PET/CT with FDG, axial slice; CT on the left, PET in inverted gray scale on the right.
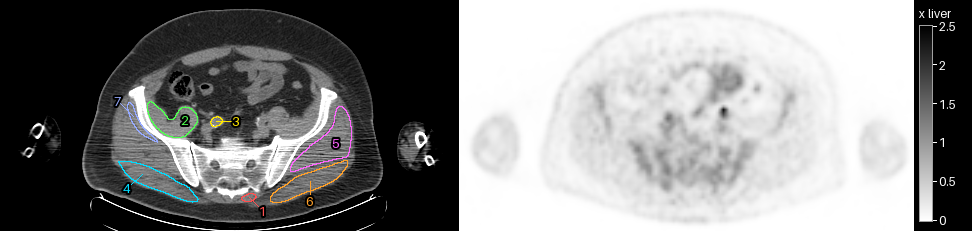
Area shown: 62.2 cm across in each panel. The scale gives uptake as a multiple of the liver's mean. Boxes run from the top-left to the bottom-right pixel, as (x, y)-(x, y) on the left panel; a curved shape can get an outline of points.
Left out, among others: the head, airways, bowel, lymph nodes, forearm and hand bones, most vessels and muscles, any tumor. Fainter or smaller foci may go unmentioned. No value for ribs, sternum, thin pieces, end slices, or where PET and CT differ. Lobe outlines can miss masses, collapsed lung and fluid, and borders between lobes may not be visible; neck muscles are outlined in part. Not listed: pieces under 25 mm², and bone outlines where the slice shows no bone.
Pelvis.
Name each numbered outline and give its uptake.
1: left deep back muscles
2: right iliopsoas, mean uptake 0.3 times the liver's
3: right iliac artery
4: right gluteus maximus, mean uptake 0.3 times the liver's
5: left gluteus medius, mean uptake 0.3 times the liver's
6: left gluteus maximus, mean uptake 0.3 times the liver's
7: right gluteus minimus
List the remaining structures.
Left iliac artery: (256, 114)-(265, 123)
Left iliac vein: (255, 125)-(268, 137)
Right iliac vein: (201, 124)-(211, 134)
Right deep back muscles: (206, 192)-(227, 202)
Right gluteus medius: (112, 109)-(175, 170); mean uptake 0.3 times the liver's
Left gluteus minimus: (307, 120)-(330, 144)
Left iliopsoas: (265, 92)-(321, 138); mean uptake 0.3 times the liver's
Left ilium: outline (323, 88) (336, 95) (329, 105) (324, 125) (298, 147) (280, 179) (272, 186) (268, 186) (267, 178) (276, 152) (277, 141) (297, 139) (314, 127) (320, 117); mean uptake 0.8 times the liver's
Right ilium: outline (141, 86) (150, 122) (161, 133) (189, 143) (192, 164) (197, 177) (195, 186) (184, 179) (169, 147) (141, 123) (136, 103) (129, 95) (130, 91); mean uptake 0.8 times the liver's
Sacrum: (191, 139)-(275, 197); mean uptake 0.9 times the liver's